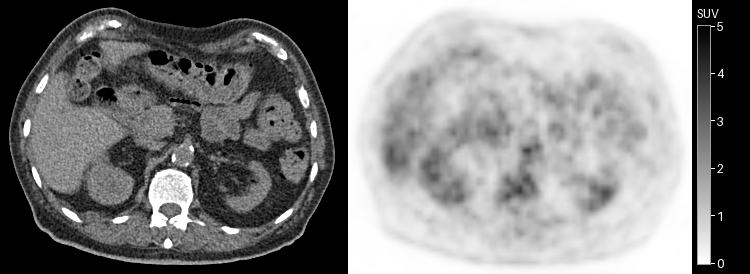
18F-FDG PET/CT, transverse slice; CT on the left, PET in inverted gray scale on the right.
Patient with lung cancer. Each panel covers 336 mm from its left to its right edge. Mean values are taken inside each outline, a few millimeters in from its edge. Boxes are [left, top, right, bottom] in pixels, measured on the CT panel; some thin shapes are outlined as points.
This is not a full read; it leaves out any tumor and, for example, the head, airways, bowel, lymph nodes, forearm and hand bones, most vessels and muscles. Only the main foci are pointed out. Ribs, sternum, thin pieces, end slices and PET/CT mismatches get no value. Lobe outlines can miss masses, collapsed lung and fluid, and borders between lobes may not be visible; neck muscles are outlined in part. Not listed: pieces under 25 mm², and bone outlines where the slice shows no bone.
Abdomen.
[{"structure": "left kidney", "location": "[226, 160, 271, 212]", "uptake": "SUVmean 2.4"}, {"structure": "right kidney", "location": "[86, 156, 134, 204]", "uptake": "SUVmean 2.1"}, {"structure": "liver", "location": "[30, 73, 123, 192] and [100, 40, 146, 67]", "uptake": "SUVmean 2.0"}, {"structure": "pancreas", "location": "[132, 105, 172, 138]", "uptake": "SUVmean 2.0"}, {"structure": "stomach", "location": "[123, 87, 152, 102]"}, {"structure": "aorta", "location": "[172, 143, 192, 166]", "uptake": "SUVmean 2.7"}, {"structure": "inferior vena cava", "location": "[138, 137, 160, 149]"}, {"structure": "left deep back muscles", "location": "[175, 225, 240, 250]", "uptake": "SUVmean 1.0"}, {"structure": "right deep back muscles", "location": "[90, 219, 163, 244]", "uptake": "SUVmean 0.9"}, {"structure": "vertebrae (parts of two levels)", "location": "[149, 170, 202, 229] and [157, 220, 165, 226] and [164, 239, 171, 247]", "uptake": "SUVmean 2.7"}, {"structure": "right ribs", "location": "[36, 74, 48, 92] and [24, 119, 29, 135] and [32, 167, 40, 186] and [63, 208, 79, 221] and [113, 217, 126, 223]"}, {"structure": "left ribs", "location": "[298, 87, 308, 106] and [310, 120, 316, 135] and [310, 162, 317, 179] and [275, 208, 291, 223] and [223, 227, 239, 232]"}]